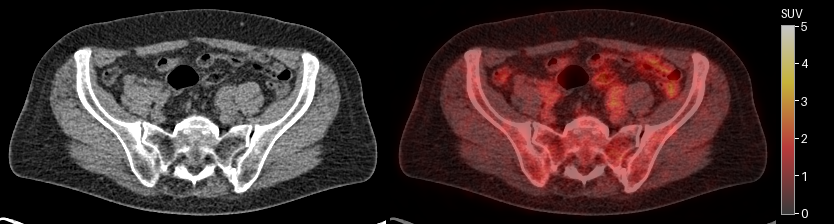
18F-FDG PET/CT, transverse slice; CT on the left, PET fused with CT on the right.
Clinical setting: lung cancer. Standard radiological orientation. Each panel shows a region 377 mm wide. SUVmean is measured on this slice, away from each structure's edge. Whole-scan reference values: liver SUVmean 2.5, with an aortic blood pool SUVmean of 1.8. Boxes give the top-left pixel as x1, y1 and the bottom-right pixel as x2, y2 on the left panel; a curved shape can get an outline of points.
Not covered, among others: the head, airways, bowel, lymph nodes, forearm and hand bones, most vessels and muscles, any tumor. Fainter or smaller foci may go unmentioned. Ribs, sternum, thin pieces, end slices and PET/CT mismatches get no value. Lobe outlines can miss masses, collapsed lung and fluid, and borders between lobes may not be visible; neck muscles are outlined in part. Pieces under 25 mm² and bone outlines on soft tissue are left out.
The slice passes through the pelvis.
| Structure | Location | Uptake |
|---|---|---|
| left iliac artery | x1=226 y1=87 x2=234 y2=95 | - |
| right iliac artery | x1=126 y1=76 x2=134 y2=82 and x1=150 y1=83 x2=157 y2=86 | - |
| left iliac vein | x1=218 y1=98 x2=237 y2=117 | SUVmean about 1.9, below the liver |
| right iliac vein | x1=149 y1=87 x2=160 y2=100 | - |
| left deep back muscles | x1=201 y1=178 x2=226 y2=197 | SUVmean about 0.8 |
| right deep back muscles | x1=160 y1=178 x2=186 y2=197 | SUVmean about 0.6 |
| left gluteus maximus | x1=260 y1=147 x2=320 y2=186 | SUVmean about 0.7 |
| right gluteus maximus | outline 69,143 82,144 122,164 136,188 127,188 73,159 67,151 | SUVmean about 0.6 |
| left gluteus medius | outline 324,76 330,76 337,93 336,112 330,125 319,139 280,159 269,160 278,141 314,105 | SUVmean about 0.8 |
| right gluteus medius | x1=52 y1=92 x2=123 y2=157 | SUVmean about 0.7 |
| right gluteus minimus | x1=69 y1=69 x2=80 y2=105 | - |
| left iliacus | outline 300,73 302,86 296,102 277,119 261,122 258,116 270,104 295,88 | SUVmean about 0.8 |
| left psoas | x1=234 y1=83 x2=262 y2=112 | SUVmean about 0.9 |
| right iliopsoas | x1=92 y1=78 x2=154 y2=120 | SUVmean about 0.8 |
| left ilium | outline 304,52 317,60 310,105 274,141 256,179 245,191 235,191 230,180 232,173 249,148 255,126 280,120 297,102 303,86 301,53 | SUVmean about 1.4 |
| right ilium | outline 87,47 91,50 89,83 100,105 117,120 140,123 140,143 153,160 154,172 157,173 156,182 151,186 144,185 132,171 118,136 81,102 75,53 | SUVmean about 1.4 |
| sacrum | x1=143 y1=116 x2=251 y2=177 and x1=174 y1=166 x2=214 y2=185 | SUVmean about 1.5 |